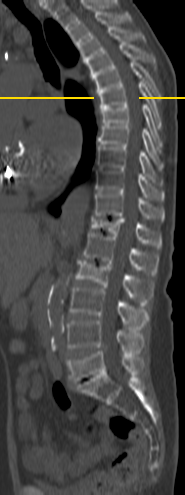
The yellow line on this side view shows where the following axial slice lies.
The slice is at T6.
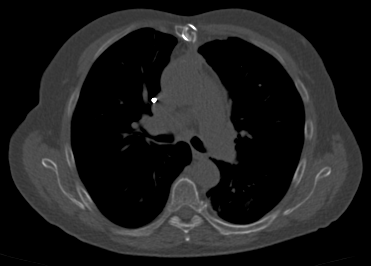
Axial CT, bone window.
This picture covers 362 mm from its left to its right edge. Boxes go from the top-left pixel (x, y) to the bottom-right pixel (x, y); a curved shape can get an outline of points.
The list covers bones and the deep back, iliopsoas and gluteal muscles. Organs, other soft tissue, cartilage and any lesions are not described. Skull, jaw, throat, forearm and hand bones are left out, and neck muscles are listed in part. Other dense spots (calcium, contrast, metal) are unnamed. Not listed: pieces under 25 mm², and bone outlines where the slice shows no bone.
[{"structure": "T6 vertebra", "location": "(170, 178) to (202, 211) and (169, 219) to (202, 232)"}, {"structure": "part of T7", "location": "(192, 215) to (200, 221)"}, {"structure": "left scapula", "location": "(283, 167) to (330, 214)"}, {"structure": "right scapula", "location": "(42, 158) to (84, 207)"}, {"structure": "left deep back muscles", "location": "(192, 227) to (219, 241)"}, {"structure": "right deep back muscles", "location": "(154, 227) to (182, 243)"}, {"structure": "right ribs", "location": "(93, 30) to (129, 58) and (67, 90) to (77, 117) and (66, 147) to (74, 169) and (77, 185) to (92, 211) and (117, 206) to (171, 235)"}, {"structure": "left ribs", "location": "(263, 47) to (283, 63) and (295, 81) to (308, 101) and (304, 121) to (313, 140) and (292, 159) to (305, 186) and outline (203, 203) (212, 217) (230, 225) (253, 224) (277, 212) (263, 228) (226, 234) (201, 214)"}]